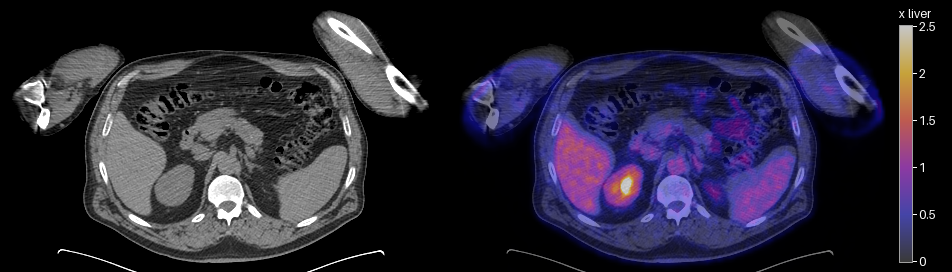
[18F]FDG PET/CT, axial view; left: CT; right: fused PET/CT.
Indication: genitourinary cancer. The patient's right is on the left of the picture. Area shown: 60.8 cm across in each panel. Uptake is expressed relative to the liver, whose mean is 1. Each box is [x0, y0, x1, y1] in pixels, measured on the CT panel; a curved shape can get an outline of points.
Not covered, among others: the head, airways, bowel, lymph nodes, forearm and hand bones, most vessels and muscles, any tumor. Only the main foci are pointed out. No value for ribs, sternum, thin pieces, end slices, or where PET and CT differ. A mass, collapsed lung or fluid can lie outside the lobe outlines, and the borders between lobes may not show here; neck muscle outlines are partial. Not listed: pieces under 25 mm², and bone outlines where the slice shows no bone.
The slice passes through the abdomen.
[{"structure": "left adrenal gland", "location": "[244, 156, 260, 172]"}, {"structure": "right kidney", "location": "[155, 164, 193, 205]", "uptake": "mean uptake 1.6 times the liver's"}, {"structure": "liver", "location": "[105, 112, 166, 215]", "uptake": "here 1.0 times the whole liver's mean"}, {"structure": "pancreas", "location": "[201, 117, 262, 151]", "uptake": "mean uptake 0.4 times the liver's"}, {"structure": "spleen", "location": "[274, 146, 346, 220]", "uptake": "mean uptake 0.7 times the liver's"}, {"structure": "stomach", "location": "[199, 108, 235, 123]", "uptake": "mean uptake 0.2 times the liver's"}, {"structure": "aorta", "location": "[217, 154, 237, 173]", "uptake": "mean uptake 0.9 times the liver's"}, {"structure": "inferior vena cava", "location": "[194, 151, 211, 160]"}, {"structure": "portal and splenic vein", "location": "[206, 130, 222, 140] and [245, 146, 255, 158]"}, {"structure": "left deep back muscles", "location": "[232, 218, 285, 245]", "uptake": "mean uptake 0.3 times the liver's"}, {"structure": "right deep back muscles", "location": "[168, 220, 224, 247]", "uptake": "mean uptake 0.2 times the liver's"}, {"structure": "right humerus", "location": "[24, 81, 49, 128]", "uptake": "mean uptake 0.3 times the liver's"}, {"structure": "vertebra", "location": "[209, 176, 242, 224]", "uptake": "mean uptake 0.5 times the liver's"}, {"structure": "right ribs", "location": "[103, 114, 111, 135] and [100, 162, 106, 183] and [192, 214, 203, 221] and [129, 215, 150, 226]"}, {"structure": "left ribs", "location": "[343, 117, 350, 135] and [345, 168, 354, 188] and [248, 206, 261, 216] and [297, 217, 316, 226]"}]
On PET there is increased uptake at [172, 176, 183, 194], in or next to the right kidney (peak above 2.5 times the liver's mean, the top of the scale).